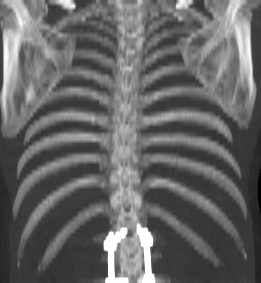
CT, coronal projection of the back half of the rib cage (maximum intensity).
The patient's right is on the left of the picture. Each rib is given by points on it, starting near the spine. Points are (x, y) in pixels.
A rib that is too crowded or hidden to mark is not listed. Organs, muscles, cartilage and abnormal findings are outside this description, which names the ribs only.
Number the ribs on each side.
Right rib 1: (99, 6)
Left rib 1: (157, 5)
Right rib 2: (100, 15) (59, 22)
Right rib 3: (101, 24)
Right rib 4: (102, 40) (81, 37)
Left rib 4: (160, 37) (181, 30)
Right rib 5: (101, 58) (80, 53)
Left rib 5: (159, 53) (179, 50)
Right rib 6: (98, 77) (78, 72)
Left rib 6: (157, 74) (178, 68)
Right rib 7: (97, 93) (76, 91) (55, 97)
Left rib 7: (155, 95) (177, 90) (197, 93)
Right rib 8: (95, 118) (75, 114) (54, 118)
Left rib 8: (154, 118) (175, 114) (195, 116)
Right rib 9: (95, 136) (74, 138) (53, 142)
Left rib 9: (153, 139) (174, 139) (195, 143)
Right rib 10: (94, 155) (74, 159) (53, 167)
Left rib 10: (153, 158) (174, 159) (194, 167)
Right rib 11: (95, 180) (74, 184) (55, 197)
Left rib 11: (153, 180) (175, 187) (197, 199)
Right rib 12: (97, 208) (78, 220) (59, 241)
Left rib 12: (156, 209) (178, 226) (201, 246)